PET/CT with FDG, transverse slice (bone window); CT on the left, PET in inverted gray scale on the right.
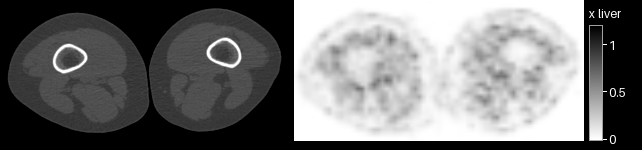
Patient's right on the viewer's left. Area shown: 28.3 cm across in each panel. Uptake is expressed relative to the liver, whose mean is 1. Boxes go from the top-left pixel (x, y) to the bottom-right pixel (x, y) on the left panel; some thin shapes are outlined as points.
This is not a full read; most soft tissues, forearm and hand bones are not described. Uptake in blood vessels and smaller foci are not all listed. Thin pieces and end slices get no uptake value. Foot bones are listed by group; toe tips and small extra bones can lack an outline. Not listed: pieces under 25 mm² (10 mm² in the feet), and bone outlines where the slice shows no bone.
Thighs.
Outlined structures:
Left femur: (206, 37) to (241, 68); mean uptake 0.1 times the liver's
Right femur: (52, 43) to (87, 74); mean uptake 0.1 times the liver's